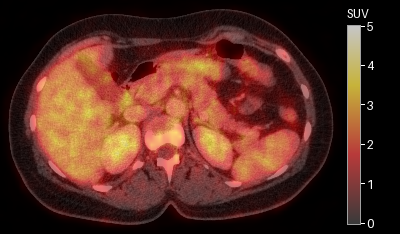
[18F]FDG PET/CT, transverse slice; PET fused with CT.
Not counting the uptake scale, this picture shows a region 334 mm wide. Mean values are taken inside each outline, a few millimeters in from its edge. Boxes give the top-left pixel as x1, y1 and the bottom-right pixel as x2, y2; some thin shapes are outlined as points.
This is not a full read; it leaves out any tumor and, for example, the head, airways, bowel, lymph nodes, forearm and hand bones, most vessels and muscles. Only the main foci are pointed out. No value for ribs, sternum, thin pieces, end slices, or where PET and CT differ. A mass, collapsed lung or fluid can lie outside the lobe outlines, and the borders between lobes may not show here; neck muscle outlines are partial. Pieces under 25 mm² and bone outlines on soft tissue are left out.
The slice passes through the abdomen.
The left adrenal gland is at x1=192 y1=112 x2=203 y2=122. Gallbladder x1=76 y1=53 x2=115 y2=97: SUVmean 2.2, below the liver. Left kidney, x1=192 y1=126 x2=232 y2=169, SUVmean 2.8, similar to the liver. Right kidney x1=101 y1=124 x2=140 y2=172: SUVmean 3.0, similar to the liver. Liver, x1=36 y1=55 x2=111 y2=182 and x1=81 y1=44 x2=112 y2=68 and x1=160 y1=49 x2=197 y2=57, SUVmean 2.7. Pancreas, outline 169,73 189,73 203,78 234,122 245,128 213,126 207,112 193,105 192,92 179,83 161,80 151,87 154,99 148,102 141,99 138,94 141,81 149,76 and x1=243 y1=129 x2=257 y2=139, SUVmean 2.2, below the liver. The spleen is at x1=232 y1=129 x2=299 y2=182, SUVmean 2.3, similar to the liver. The stomach is at x1=149 y1=55 x2=229 y2=80, SUVmean 2.7, similar to the liver. Aorta x1=166 y1=98 x2=185 y2=115: SUVmean 2.3, similar to the liver. The inferior vena cava is at x1=124 y1=106 x2=149 y2=122, SUVmean 2.3, similar to the liver. Portal and splenic vein at x1=152 y1=81 x2=171 y2=95 and x1=198 y1=110 x2=208 y2=119 and x1=236 y1=129 x2=251 y2=132. Left deep back muscles x1=175 y1=164 x2=226 y2=202: SUVmean 0.8. The right deep back muscles are at x1=110 y1=170 x2=163 y2=206, SUVmean 0.8. Vertebra: x1=146 y1=127 x2=185 y2=148 and x1=158 y1=155 x2=179 y2=182. The right ribs are at x1=36 y1=76 x2=45 y2=89 and x1=30 y1=115 x2=34 y2=128 and x1=49 y1=161 x2=63 y2=176 and x1=132 y1=161 x2=142 y2=168 and x1=93 y1=186 x2=111 y2=191. Left ribs: x1=277 y1=49 x2=288 y2=60 and x1=301 y1=84 x2=308 y2=97 and x1=304 y1=121 x2=309 y2=139 and x1=269 y1=166 x2=286 y2=179 and x1=226 y1=181 x2=240 y2=186.